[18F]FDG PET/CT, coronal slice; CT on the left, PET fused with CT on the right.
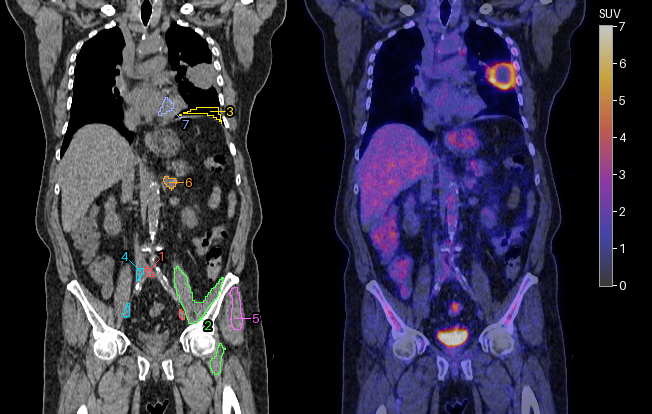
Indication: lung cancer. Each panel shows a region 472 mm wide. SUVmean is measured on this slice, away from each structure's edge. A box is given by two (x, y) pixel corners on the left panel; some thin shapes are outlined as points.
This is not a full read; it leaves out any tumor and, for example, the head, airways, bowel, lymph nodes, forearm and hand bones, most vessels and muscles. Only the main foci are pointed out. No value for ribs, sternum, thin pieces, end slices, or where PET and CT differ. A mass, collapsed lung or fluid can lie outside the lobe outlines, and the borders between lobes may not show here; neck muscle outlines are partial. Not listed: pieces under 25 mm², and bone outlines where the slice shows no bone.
The plane lies in the middle of the trunk.
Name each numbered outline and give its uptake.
1: left iliac or femoral vein
2: left iliopsoas, SUVmean 0.7
3: left lower lobe
4: right iliac or femoral vein
5: left gluteus medius, SUVmean 0.8
6: left adrenal gland
7: left ventricle
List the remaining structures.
Urinary bladder: (138, 332)-(168, 342); peak above SUV 7, the top of the scale
Left kidney: (182, 208)-(195, 226)
Right kidney: (104, 197)-(120, 233)
Liver: (59, 124)-(128, 231) and (134, 155)-(137, 164); SUVmean 2.4
Right lower lobe: outline (93, 109) (120, 109) (120, 125) (124, 131) (131, 133) (131, 139) (127, 138) (124, 132) (107, 123) (85, 123) (73, 131) (63, 153) (60, 154) (71, 114) (92, 111); SUVmean 0.4
Right middle lobe: (71, 84)-(120, 113); SUVmean 0.4
Left upper lobe: (166, 24)-(218, 110); SUVmean 0.6
Right upper lobe: (73, 28)-(124, 91); SUVmean 0.4
Pancreas: (169, 159)-(187, 175); SUVmean 2.0
Stomach: (148, 129)-(179, 156); SUVmean 2.2
Left thyroid lobe: (149, 0)-(161, 25); SUVmean 1.3
Right thyroid lobe: (130, 0)-(139, 21); SUVmean 1.6
Myocardium: (157, 90)-(184, 121); SUVmean 1.5
Left atrium: (127, 84)-(164, 115); SUVmean 1.6
Right atrium: (126, 107)-(137, 119); SUVmean 1.4
Aorta: (144, 176)-(159, 239) and (137, 36)-(162, 55); SUVmean 1.8
Left iliac artery: outline (154, 262) (157, 264) (159, 271) (164, 275) (171, 289) (175, 292) (175, 295) (178, 296) (178, 301) (172, 297) (158, 280) (153, 267); SUVmean 1.3
Right iliac artery: (133, 274)-(145, 291)
Inferior vena cava: (122, 146)-(133, 201) and (133, 232)-(145, 263) and (124, 112)-(139, 132); SUVmean 1.9
Portal and splenic vein: (166, 165)-(170, 169)
Pulmonary artery: (130, 56)-(164, 78); SUVmean 1.7
Right gluteus medius: (63, 302)-(75, 336); SUVmean 0.9
Left gluteus minimus: (218, 294)-(230, 334); SUVmean 0.8
Right gluteus minimus: (73, 296)-(87, 334); SUVmean 0.9
Right iliopsoas: outline (126, 268) (129, 272) (129, 293) (126, 296) (126, 302) (117, 325) (108, 327) (106, 322) (87, 301) (83, 288) (86, 288) (102, 303) (111, 307) (115, 297) (115, 290) (118, 286) (118, 279) (121, 272) and (87, 360)-(101, 379); SUVmean 0.8
Left ilium and acetabulum: outline (227, 274) (237, 277) (237, 282) (228, 287) (221, 298) (218, 312) (213, 320) (213, 331) (198, 332) (193, 337) (192, 342) (187, 343) (189, 349) (185, 351) (179, 344) (181, 333) (191, 324) (197, 324) (207, 314) (208, 309) (217, 299); SUVmean 1.5
Left pubic bone: (162, 358)-(173, 379); SUVmean 1.4
Right ilium and acetabulum: outline (74, 279) (81, 288) (86, 301) (103, 323) (108, 328) (117, 330) (125, 335) (129, 341) (128, 349) (118, 353) (118, 347) (109, 340) (95, 338) (93, 326) (82, 303) (66, 287); SUVmean 1.7
Right pubic bone: (137, 356)-(148, 379); SUVmean 1.3
Left clavicle: (181, 4)-(192, 12)
Right clavicle: (102, 6)-(113, 16); SUVmean 0.5
Left femur: (190, 332)-(214, 353) and (222, 384)-(240, 413); SUVmean 0.5
Right femur: (93, 335)-(115, 359) and (77, 405)-(86, 413); SUVmean 0.6
Left humerus: (241, 0)-(252, 5)
Right ribs: (105, 22)-(114, 29) and (89, 32)-(96, 36) and (76, 43)-(82, 50) and (71, 54)-(75, 61) and (68, 67)-(73, 74) and (68, 81)-(72, 89) and (66, 97)-(70, 110) and (62, 124)-(67, 134) and (55, 150)-(59, 158) and (54, 184)-(58, 194)
Left ribs: (176, 21)-(187, 25) and (194, 28)-(202, 35) and (207, 37)-(212, 44) and (212, 49)-(218, 55) and (214, 62)-(220, 70) and (217, 77)-(221, 85) and (219, 94)-(222, 106) and (222, 116)-(228, 128) and (230, 144)-(234, 153) and (235, 174)-(239, 183)
There is a focus of increased uptake in the chest, left of the midline, next to the left upper lobe (peak above SUV 7, the top of the scale), at (188, 62)-(217, 89).
There is also increased uptake at (153, 303)-(157, 308) (peak SUV 4.8 in this picture), outside the named organs.